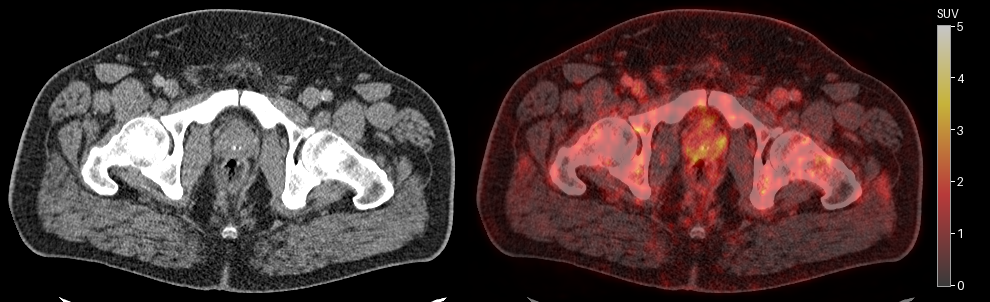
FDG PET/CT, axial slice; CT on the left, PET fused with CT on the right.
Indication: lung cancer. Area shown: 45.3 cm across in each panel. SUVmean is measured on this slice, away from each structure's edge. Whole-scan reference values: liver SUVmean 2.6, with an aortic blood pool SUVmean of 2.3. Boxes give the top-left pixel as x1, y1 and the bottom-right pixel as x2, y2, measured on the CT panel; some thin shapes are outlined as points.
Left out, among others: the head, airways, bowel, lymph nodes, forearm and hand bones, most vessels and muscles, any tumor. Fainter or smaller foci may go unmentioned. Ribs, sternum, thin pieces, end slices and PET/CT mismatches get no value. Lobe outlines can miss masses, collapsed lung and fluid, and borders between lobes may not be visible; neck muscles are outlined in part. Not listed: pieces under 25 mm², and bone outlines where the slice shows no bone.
Pelvic level.
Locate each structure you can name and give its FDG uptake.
On this slice:
Left femoral artery: x1=320 y1=90 x2=333 y2=102
Right femoral artery: x1=152 y1=75 x2=163 y2=86
Left femoral vein: x1=301 y1=87 x2=320 y2=108; SUVmean 1.5, below the liver
Right femoral vein: x1=163 y1=79 x2=179 y2=95
Left gluteus maximus: x1=255 y1=196 x2=422 y2=272; SUVmean 0.5
Right gluteus maximus: x1=43 y1=178 x2=199 y2=265; SUVmean 0.5
Right gluteus medius: x1=63 y1=147 x2=79 y2=166
Left iliopsoas: x1=332 y1=103 x2=368 y2=149; SUVmean 0.7
Right iliopsoas: x1=112 y1=81 x2=150 y2=109; SUVmean 0.7
Left acetabulum, ischium and pubic bone: outline 246,90 264,95 298,129 311,129 310,134 297,141 293,157 295,161 304,161 320,178 300,208 288,208 281,198 285,191 286,156 291,148 288,129 280,122 270,128 261,125 241,105 240,98; SUVmean 1.5
Right acetabulum, ischium and pubic bone: outline 220,90 236,90 236,103 221,109 210,122 195,122 185,130 179,166 182,194 177,200 172,200 141,172 143,167 157,163 174,151 174,136 161,122 161,116 197,106; SUVmean 1.5
Coccyx or lowest sacrum: x1=221 y1=226 x2=236 y2=237
Left femur: x1=301 y1=130 x2=393 y2=208; SUVmean 1.3
Right femur: x1=81 y1=116 x2=168 y2=193; SUVmean 1.2